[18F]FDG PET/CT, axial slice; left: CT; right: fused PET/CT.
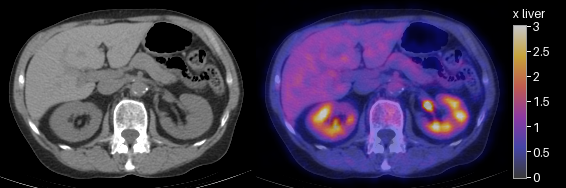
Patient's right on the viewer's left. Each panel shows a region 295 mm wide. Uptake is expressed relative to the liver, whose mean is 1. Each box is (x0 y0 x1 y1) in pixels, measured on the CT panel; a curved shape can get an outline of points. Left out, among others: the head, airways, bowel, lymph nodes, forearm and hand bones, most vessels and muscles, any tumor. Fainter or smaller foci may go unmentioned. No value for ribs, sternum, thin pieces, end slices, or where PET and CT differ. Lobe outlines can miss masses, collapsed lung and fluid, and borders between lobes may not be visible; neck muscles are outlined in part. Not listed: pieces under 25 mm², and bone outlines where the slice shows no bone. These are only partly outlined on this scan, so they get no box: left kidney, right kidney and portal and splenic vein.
Abdomen.
The liver is at outline 117,23 152,24 126,64 110,65 108,48 102,42 98,48 103,52 104,59 99,68 72,68 63,78 64,89 58,86 49,90 51,95 63,94 69,98 71,94 66,88 70,77 92,79 94,87 88,96 54,103 40,118 32,118 26,105 26,72 37,49 46,40 68,29, mean uptake on this slice 1.0 times the whole liver's mean. Pancreas, (130 52 176 83), mean uptake 0.9 times the liver's. The stomach is at (142 21 191 55), mean uptake 0.4 times the liver's. Aorta: (131 80 145 95). Inferior vena cava, (98 78 121 93), mean uptake 0.7 times the liver's. Left deep back muscles, (136 145 190 172), mean uptake 0.6 times the liver's. The right deep back muscles are at (62 148 123 171), mean uptake 0.6 times the liver's. The left psoas is at (150 114 155 132). Right psoas: (102 118 108 135). Vertebrae (parts of two levels) (106 100 149 153) and (119 144 126 152) and (134 144 141 151) and (125 161 132 169): mean uptake 1.1 times the liver's. Right ribs: (29 121 38 133) and (60 145 69 149). The left ribs are at (222 114 227 124) and (194 141 203 145).
On PET there is increased uptake at (167 101 176 110), (173 121 195 131) and (189 98 209 121), in or next to the left kidney (brightest of these: peak above 3 times the liver's mean, the top of the scale). Increased uptake in or close to the right kidney lies at (57 105 73 123) and (70 119 84 134); brightest of these: peak above 3 times the liver's mean, the top of the scale.